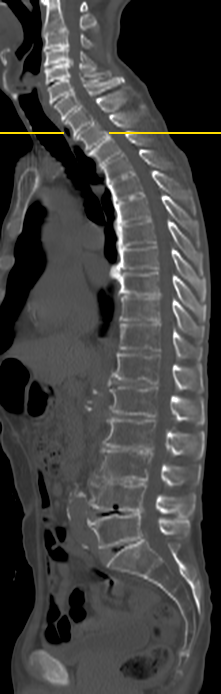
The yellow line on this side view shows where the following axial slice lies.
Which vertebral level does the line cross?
The line runs through the body of T2.
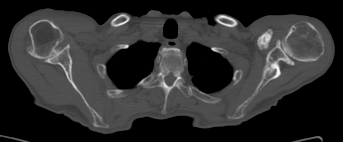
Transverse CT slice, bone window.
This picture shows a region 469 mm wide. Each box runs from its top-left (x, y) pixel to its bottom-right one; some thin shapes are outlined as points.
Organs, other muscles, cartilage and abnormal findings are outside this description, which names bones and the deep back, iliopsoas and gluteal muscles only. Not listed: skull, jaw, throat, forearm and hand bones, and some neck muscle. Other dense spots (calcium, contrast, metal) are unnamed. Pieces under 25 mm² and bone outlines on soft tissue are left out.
Anatomy:
Part of T1: (163, 48) to (179, 52)
T2 vertebra: (159, 52) to (183, 75)
Part of T3: outline (161, 72) (166, 74) (163, 80) (167, 86) (175, 82) (177, 77) (175, 76) (181, 77) (183, 79) (181, 83) (189, 93) (189, 96) (186, 96) (175, 86) (170, 89) (166, 98) (165, 112) (162, 112) (165, 101) (163, 89) (160, 86) (146, 87) (155, 81)
Left 1st rib: (211, 47) to (228, 53)
Left 2nd rib: (234, 70) to (242, 84)
Left 3rd rib: outline (189, 87) (197, 89) (209, 96) (221, 99) (215, 103) (208, 103) (193, 94)
Right 1st rib: (112, 44) to (128, 50)
Right 2nd rib: (96, 64) to (104, 77)
Right 3rd rib: (106, 89) to (122, 97) and (139, 73) to (154, 85)
Left clavicle: (215, 15) to (237, 27)
Right clavicle: (110, 14) to (129, 27)
Left humerus: (281, 22) to (324, 62)
Right humerus: (27, 19) to (63, 59)
Left scapula: outline (268, 29) (272, 32) (269, 47) (280, 40) (282, 48) (294, 64) (281, 62) (279, 64) (280, 75) (269, 81) (254, 96) (240, 117) (232, 118) (230, 117) (237, 107) (253, 93) (260, 81) (267, 51) (259, 47) (257, 40)
Right scapula: outline (67, 44) (72, 59) (73, 80) (85, 100) (101, 116) (106, 126) (94, 125) (89, 109) (68, 81) (63, 69) (58, 64) (44, 60)
Left deep back muscles: (169, 90) to (190, 107)
Right deep back muscles: (139, 88) to (163, 107)